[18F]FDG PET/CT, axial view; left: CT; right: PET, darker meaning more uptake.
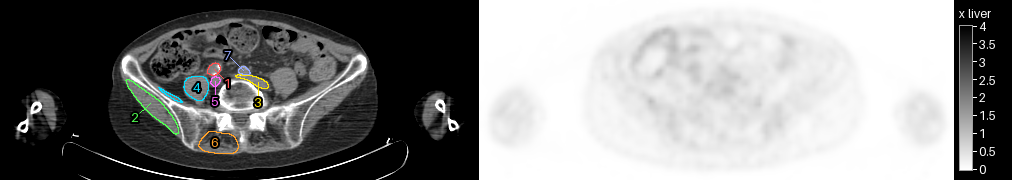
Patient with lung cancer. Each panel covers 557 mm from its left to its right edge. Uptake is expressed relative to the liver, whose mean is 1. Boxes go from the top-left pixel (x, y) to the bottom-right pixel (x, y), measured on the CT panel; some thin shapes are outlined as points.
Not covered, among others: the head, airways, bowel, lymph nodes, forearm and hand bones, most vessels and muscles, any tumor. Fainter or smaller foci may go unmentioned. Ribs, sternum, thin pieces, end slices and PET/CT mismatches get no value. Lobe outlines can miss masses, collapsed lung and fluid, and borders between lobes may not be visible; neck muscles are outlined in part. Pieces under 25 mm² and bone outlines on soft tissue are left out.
Pelvic level.
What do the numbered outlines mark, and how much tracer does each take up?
1: right iliac artery
2: right gluteus medius, mean uptake 0.3 times the liver's
3: left iliac vein
4: right psoas and iliacus, mean uptake 0.4 times the liver's
5: right iliac vein
6: right deep back muscles, mean uptake 0.3 times the liver's
7: left common iliac artery
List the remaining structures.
Left deep back muscles: (249, 133) to (284, 152); mean uptake 0.3 times the liver's
Left gluteus medius: outline (355, 78) (360, 79) (357, 87) (313, 129) (306, 131) (306, 120) (313, 108) (331, 92); mean uptake 0.3 times the liver's
Left psoas: (270, 69) to (295, 94); mean uptake 0.3 times the liver's
Left iliacus: outline (324, 81) (330, 82) (319, 91) (302, 99) (294, 100) (295, 97)
Left ilium: outline (359, 54) (365, 59) (364, 69) (352, 79) (327, 92) (312, 105) (301, 127) (301, 140) (292, 146) (285, 132) (290, 105) (306, 100) (328, 87); mean uptake 0.5 times the liver's
Right ilium: outline (127, 55) (134, 58) (142, 75) (160, 93) (193, 109) (198, 133) (192, 148) (182, 141) (177, 119) (168, 106) (123, 71) (122, 61); mean uptake 0.5 times the liver's
Sacrum: (252, 106) to (289, 126) and (194, 109) to (229, 125)
Vertebra: (217, 81) to (263, 110) and (221, 124) to (231, 129) and (252, 125) to (259, 129); mean uptake 0.6 times the liver's